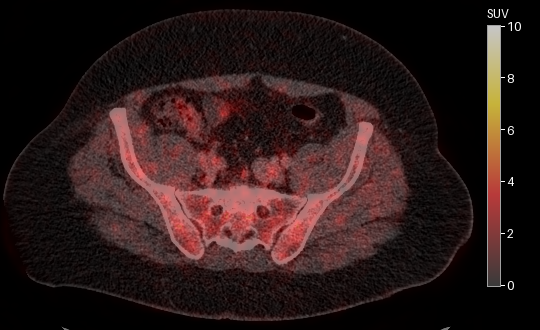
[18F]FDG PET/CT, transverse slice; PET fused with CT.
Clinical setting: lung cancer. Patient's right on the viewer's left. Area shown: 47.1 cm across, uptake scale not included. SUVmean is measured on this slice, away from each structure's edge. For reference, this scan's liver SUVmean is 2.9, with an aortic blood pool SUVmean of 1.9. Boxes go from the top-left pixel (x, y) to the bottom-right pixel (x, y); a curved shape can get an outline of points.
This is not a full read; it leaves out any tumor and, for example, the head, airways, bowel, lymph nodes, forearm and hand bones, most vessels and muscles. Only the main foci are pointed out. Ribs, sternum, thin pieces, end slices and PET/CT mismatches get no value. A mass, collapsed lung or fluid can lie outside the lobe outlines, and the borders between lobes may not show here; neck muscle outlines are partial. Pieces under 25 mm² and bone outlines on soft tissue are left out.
Pelvic level.
Left iliac artery at (281, 156) to (291, 167). The right iliac artery is at (197, 153) to (205, 161). The left iliac vein is at (254, 159) to (283, 182), SUVmean about 2.3, below the liver. Right iliac vein at (200, 157) to (216, 172). Left deep back muscles (243, 250) to (268, 270): SUVmean about 0.6. Right deep back muscles (206, 246) to (231, 269): SUVmean about 0.9. The left gluteus maximus is at (297, 223) to (394, 272), SUVmean about 0.9. The right gluteus maximus is at (91, 211) to (176, 262), SUVmean about 0.7. Left gluteus medius (315, 143) to (404, 235): SUVmean about 1.2. Right gluteus medius (71, 136) to (162, 225): SUVmean about 0.8. Left gluteus minimus at (357, 140) to (374, 184). The right gluteus minimus is at outline (106, 126) (113, 129) (120, 162) (131, 182) (118, 175) (112, 167) (104, 138), SUVmean about 1.1. Left iliopsoas (289, 119) to (359, 192): SUVmean about 1.1. The right iliopsoas is at (131, 119) to (193, 184), SUVmean about 1.2. The left ilium is at outline (361, 122) (370, 122) (372, 132) (367, 139) (357, 180) (324, 208) (303, 249) (286, 263) (276, 263) (272, 253) (282, 233) (304, 209) (308, 195) (324, 193) (344, 177) (355, 152), SUVmean about 2.4. Right ilium outline (115, 107) (125, 109) (137, 163) (155, 181) (174, 188) (175, 200) (200, 241) (203, 250) (200, 257) (187, 257) (176, 247) (159, 205) (149, 191) (126, 171) (121, 160) (120, 141) (109, 114): SUVmean about 2.4. Sacrum (175, 185) to (306, 252): SUVmean about 2.4.